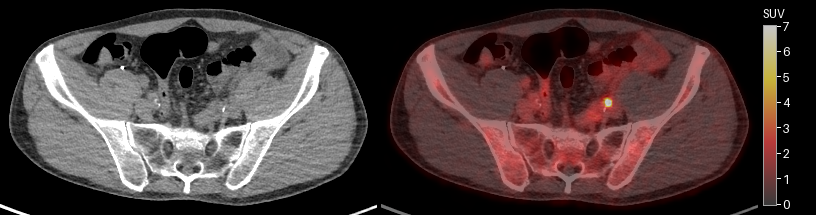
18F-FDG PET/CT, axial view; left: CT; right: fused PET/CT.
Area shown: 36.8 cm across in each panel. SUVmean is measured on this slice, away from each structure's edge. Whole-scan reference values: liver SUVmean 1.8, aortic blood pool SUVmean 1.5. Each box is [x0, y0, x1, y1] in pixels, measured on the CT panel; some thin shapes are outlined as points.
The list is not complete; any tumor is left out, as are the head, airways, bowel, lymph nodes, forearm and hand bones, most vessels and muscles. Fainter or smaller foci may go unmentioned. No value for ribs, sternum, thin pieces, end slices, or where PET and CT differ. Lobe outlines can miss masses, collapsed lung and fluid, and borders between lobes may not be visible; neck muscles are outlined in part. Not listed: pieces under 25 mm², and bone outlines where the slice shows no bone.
Pelvic level.
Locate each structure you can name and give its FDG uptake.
Left iliac artery at [234, 71, 245, 82]. The right iliac artery is at [147, 93, 156, 101]. Left iliac vein: [226, 99, 240, 117]. Right iliac vein at [136, 100, 152, 113]. Left deep back muscles, [194, 180, 220, 193], SUVmean about 0.7. The right deep back muscles are at [152, 177, 180, 192], SUVmean about 0.7. Left gluteus maximus outline 338,143 344,147 343,154 329,169 268,190 248,191 259,177: SUVmean about 0.6. Right gluteus maximus outline 40,143 104,170 116,185 108,186 57,167 43,156 38,147: SUVmean about 0.6. The left gluteus medius is at outline 335,72 344,79 348,93 350,124 347,130 307,145 264,168 263,161 275,141 323,100, SUVmean about 0.6. Right gluteus medius, [24, 91, 112, 167], SUVmean about 0.5. Left gluteus minimus: outline 326,63 330,70 329,79 320,101 302,117 291,122 314,95. The right gluteus minimus is at [36, 75, 71, 113]. Left iliopsoas [231, 51, 311, 119]: SUVmean about 0.6. The right iliopsoas is at [61, 62, 141, 118], SUVmean about 0.6. The left ilium is at outline 316,46 325,48 328,54 320,67 313,95 277,130 249,180 235,189 229,188 226,181 243,149 247,127 278,115 290,105 307,77, SUVmean about 1.6. Right ilium outline 48,46 52,46 55,64 71,94 96,117 124,123 127,142 140,156 146,171 146,184 140,191 123,183 109,147 97,129 48,90 36,63 37,55: SUVmean about 1.7. The sacrum is at [127, 124, 247, 192], SUVmean about 1.5.